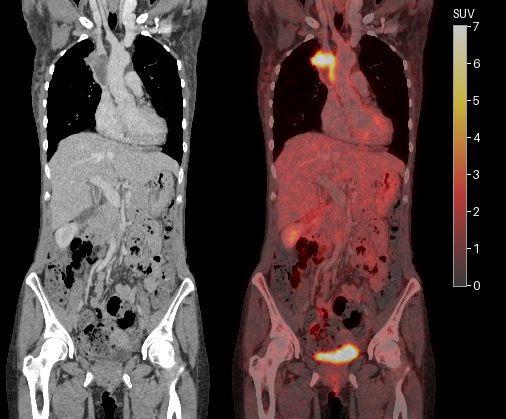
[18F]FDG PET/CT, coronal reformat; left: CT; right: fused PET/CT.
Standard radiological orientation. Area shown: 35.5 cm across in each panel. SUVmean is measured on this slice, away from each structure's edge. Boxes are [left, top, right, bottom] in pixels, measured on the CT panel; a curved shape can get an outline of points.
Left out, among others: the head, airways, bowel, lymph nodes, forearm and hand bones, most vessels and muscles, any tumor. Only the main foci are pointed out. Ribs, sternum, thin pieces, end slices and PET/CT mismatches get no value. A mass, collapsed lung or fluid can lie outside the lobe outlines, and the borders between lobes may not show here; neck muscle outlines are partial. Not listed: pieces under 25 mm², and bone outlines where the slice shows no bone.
The plane lies in the middle of the trunk.
[{"structure": "urinary bladder", "location": "[113, 348, 131, 359]", "uptake": "peak above SUV 7, the top of the scale"}, {"structure": "gallbladder", "location": "[76, 209, 89, 221]", "uptake": "SUVmean 2.4"}, {"structure": "right kidney", "location": "[55, 222, 76, 248]", "uptake": "SUVmean 2.6"}, {"structure": "liver", "location": "[49, 132, 176, 226]", "uptake": "SUVmean 1.7"}, {"structure": "left lower lobe", "location": "[163, 121, 181, 163]", "uptake": "SUVmean 0.3"}, {"structure": "right lower lobe", "location": "[46, 96, 94, 159]", "uptake": "SUVmean 0.3"}, {"structure": "right middle lobe", "location": "[48, 80, 100, 113]", "uptake": "SUVmean 0.3"}, {"structure": "left upper lobe", "location": "[132, 35, 181, 125]", "uptake": "SUVmean 0.3"}, {"structure": "right upper lobe", "location": "[49, 39, 95, 84]", "uptake": "SUVmean 0.2"}, {"structure": "pancreas", "location": "[95, 203, 118, 228] and [127, 185, 146, 206]", "uptake": "SUVmean 1.8"}, {"structure": "stomach", "location": "[149, 168, 172, 215]", "uptake": "SUVmean 2.1"}, {"structure": "left thyroid lobe", "location": "[106, 2, 107, 15]"}, {"structure": "right thyroid lobe", "location": "[101, 0, 105, 13]"}, {"structure": "myocardium", "location": "outline 137,104 150,106 163,117 167,133 162,142 158,144 138,144 124,135 123,121 140,140 153,142 162,135 162,127 158,119 147,110 138,109 135,106", "uptake": "SUVmean 1.7"}, {"structure": "right atrium", "location": "[95, 93, 120, 135]", "uptake": "SUVmean 1.2"}, {"structure": "left ventricle", "location": "[123, 106, 161, 141]", "uptake": "SUVmean 1.6"}, {"structure": "right ventricle", "location": "[109, 129, 129, 140]"}, {"structure": "aorta", "location": "[107, 50, 133, 108] and [110, 233, 115, 247]", "uptake": "SUVmean 1.2"}, {"structure": "left iliac artery", "location": "[137, 304, 141, 314]"}, {"structure": "right common iliac artery", "location": "outline 109,248 112,248 113,251 108,262 103,268 96,270 98,265 105,258 107,250"}, {"structure": "right iliac artery", "location": "[77, 300, 81, 311]"}, {"structure": "left iliac vein", "location": "[138, 316, 145, 328]"}, {"structure": "right iliac vein", "location": "[73, 314, 77, 326]"}, {"structure": "portal and splenic vein", "location": "outline 95,175 101,175 101,178 108,182 117,192 120,198 118,206 107,200 103,189 88,180 and [124, 192, 130, 202]", "uptake": "SUVmean 1.1"}, {"structure": "pulmonary artery", "location": "[123, 71, 141, 95]", "uptake": "SUVmean 1.2"}, {"structure": "left gluteus medius", "location": "[182, 292, 195, 348]", "uptake": "SUVmean 0.6"}, {"structure": "right gluteus medius", "location": "[17, 287, 33, 354]", "uptake": "SUVmean 0.7"}, {"structure": "left gluteus minimus", "location": "[173, 305, 186, 351]", "uptake": "SUVmean 0.7"}, {"structure": "right gluteus minimus", "location": "[29, 295, 42, 351]", "uptake": "SUVmean 0.7"}, {"structure": "left iliopsoas", "location": "outline 141,291 147,299 148,309 151,312 155,312 177,291 167,311 156,326 150,330 148,330 141,312 139,303 139,293 and [160, 374, 169, 391]", "uptake": "SUVmean 0.7"}, {"structure": "right iliopsoas", "location": "[46, 279, 83, 328]", "uptake": "SUVmean 0.6"}, {"structure": "left ilium and acetabulum", "location": "outline 185,278 190,280 193,289 181,298 175,310 170,325 171,339 156,341 150,347 148,346 146,348 146,356 143,358 141,352 143,343 162,321", "uptake": "SUVmean 1.3"}, {"structure": "left inferior pubic (ischiopubic) ramus", "location": "[123, 373, 130, 386]"}, {"structure": "right ilium and acetabulum", "location": "outline 31,272 35,273 40,290 47,299 54,318 65,330 72,342 73,352 71,357 69,356 68,347 66,348 61,341 56,339 48,341 48,338 43,336 46,330 43,307 39,297 26,282 27,276", "uptake": "SUVmean 1.3"}, {"structure": "right inferior pubic (ischiopubic) ramus", "location": "[84, 372, 92, 386]"}, {"structure": "left clavicle", "location": "[137, 13, 146, 22]"}, {"structure": "right clavicle", "location": "[79, 16, 90, 27]"}, {"structure": "left femur", "location": "[148, 340, 174, 369] and [166, 380, 180, 418] and [179, 367, 182, 371]", "uptake": "SUVmean 1.0"}, {"structure": "right femur", "location": "[23, 338, 66, 418]", "uptake": "SUVmean 0.9"}, {"structure": "right ribs", "location": "[78, 34, 86, 41] and [60, 50, 64, 55] and [49, 65, 53, 73] and [45, 82, 48, 88] and [43, 100, 45, 106] and [43, 116, 47, 126] and [43, 140, 47, 148] and [46, 165, 49, 176] and [45, 192, 48, 197]"}, {"structure": "left ribs", "location": "[141, 31, 149, 36] and [164, 46, 168, 50] and [176, 60, 180, 68] and [180, 79, 183, 86] and [182, 99, 184, 105] and [182, 119, 184, 128] and [182, 142, 186, 150] and [178, 169, 181, 181] and [177, 195, 180, 199]"}]
Increased uptake in or close to the urinary bladder lies at [90, 344, 131, 362]; peak above SUV 7, the top of the scale.
There is a focus of increased uptake in the chest, right of the midline, next to the aorta and the right upper lobe (peak above SUV 7, the top of the scale), at [84, 49, 108, 83].